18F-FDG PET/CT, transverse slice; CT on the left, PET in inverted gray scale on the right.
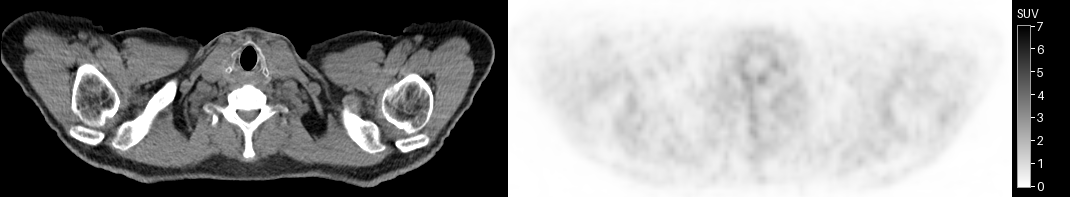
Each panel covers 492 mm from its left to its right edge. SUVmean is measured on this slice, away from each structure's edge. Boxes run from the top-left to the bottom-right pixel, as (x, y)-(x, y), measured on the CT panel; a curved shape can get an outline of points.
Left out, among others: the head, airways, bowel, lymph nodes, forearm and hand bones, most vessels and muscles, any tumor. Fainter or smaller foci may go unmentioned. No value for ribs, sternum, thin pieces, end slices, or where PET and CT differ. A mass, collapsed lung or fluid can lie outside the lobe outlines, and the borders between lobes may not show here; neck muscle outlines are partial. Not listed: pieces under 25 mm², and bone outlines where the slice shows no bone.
The slice passes through the lower neck.
On this slice:
Right thyroid lobe: (224, 69)-(232, 81)
Left deep back muscles (part): (255, 124)-(282, 152); SUVmean 1.2
Right deep back muscles (part): (212, 124)-(239, 151); SUVmean 0.9
Left clavicle: (342, 109)-(383, 151); SUVmean 1.0
Right clavicle: outline (170, 81) (176, 83) (174, 95) (156, 115) (148, 131) (126, 148) (115, 146) (113, 139) (117, 129) (138, 118); SUVmean 1.2
Left humerus: (382, 74)-(433, 134); SUVmean 0.8
Right humerus: (72, 64)-(119, 128); SUVmean 0.9
Left scapula: (396, 133)-(427, 152); SUVmean 0.7
Right scapula: (71, 125)-(103, 144); SUVmean 0.6
Vertebrae (parts of three levels): (234, 85)-(262, 98) and outline (231, 93) (237, 102) (254, 104) (263, 95) (266, 107) (282, 105) (287, 108) (264, 118) (251, 131) (253, 155) (248, 157) (244, 155) (246, 135) (243, 128) (228, 120) (219, 110) (209, 112) (204, 109) (208, 104) (228, 107) and (212, 116)-(217, 123)